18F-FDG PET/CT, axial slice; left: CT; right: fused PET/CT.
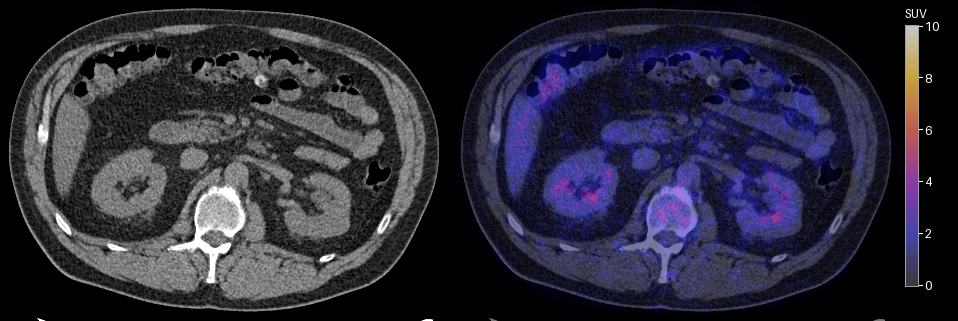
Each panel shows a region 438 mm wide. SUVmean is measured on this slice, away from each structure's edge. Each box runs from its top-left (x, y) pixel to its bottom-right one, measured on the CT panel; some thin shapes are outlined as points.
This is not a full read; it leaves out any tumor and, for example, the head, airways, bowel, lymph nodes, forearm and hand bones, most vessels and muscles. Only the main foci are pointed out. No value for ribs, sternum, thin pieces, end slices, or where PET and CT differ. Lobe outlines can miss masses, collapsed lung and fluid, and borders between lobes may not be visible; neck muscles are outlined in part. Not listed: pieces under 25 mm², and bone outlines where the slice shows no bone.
Abdominal level.
Left kidney, (284, 173) to (350, 236), SUVmean about 2.0. Right kidney (91, 148) to (167, 216): SUVmean about 2.2. Liver (52, 94) to (90, 195): SUVmean about 2.0. The pancreas is at (184, 119) to (225, 142), SUVmean about 1.5. The aorta is at (224, 162) to (248, 184), SUVmean about 1.8. The inferior vena cava is at (181, 148) to (207, 169), SUVmean about 1.6. The left deep back muscles are at (220, 254) to (313, 295), SUVmean about 0.6. Right deep back muscles (97, 253) to (205, 287): SUVmean about 0.7. Left psoas at (248, 208) to (262, 239). Right psoas at (175, 213) to (187, 233). Vertebra outline (214, 186) (234, 191) (245, 221) (230, 236) (217, 229) (200, 234) (199, 238) (209, 247) (230, 245) (227, 252) (217, 254) (213, 281) (208, 282) (211, 257) (207, 252) (199, 246) (193, 249) (171, 248) (194, 241) (197, 233) (195, 208) (201, 196): SUVmean about 2.4. Right ribs at (38, 125) to (46, 141) and (55, 213) to (70, 233) and (107, 243) to (123, 250). Left ribs at (378, 213) to (390, 232) and (321, 254) to (334, 259).
Increased uptake in or close to the left kidney lies at (321, 214) to (326, 220); peak SUV 5.1 in this picture. Increased uptake in or close to the right kidney lies at (137, 194) to (143, 200); peak SUV 5.1 in this picture.